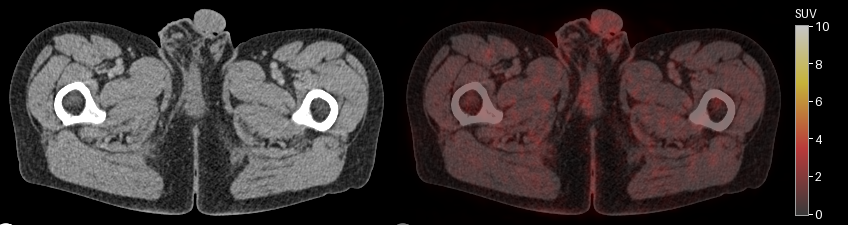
18F-FDG PET/CT, transverse slice; left: CT; right: fused PET/CT.
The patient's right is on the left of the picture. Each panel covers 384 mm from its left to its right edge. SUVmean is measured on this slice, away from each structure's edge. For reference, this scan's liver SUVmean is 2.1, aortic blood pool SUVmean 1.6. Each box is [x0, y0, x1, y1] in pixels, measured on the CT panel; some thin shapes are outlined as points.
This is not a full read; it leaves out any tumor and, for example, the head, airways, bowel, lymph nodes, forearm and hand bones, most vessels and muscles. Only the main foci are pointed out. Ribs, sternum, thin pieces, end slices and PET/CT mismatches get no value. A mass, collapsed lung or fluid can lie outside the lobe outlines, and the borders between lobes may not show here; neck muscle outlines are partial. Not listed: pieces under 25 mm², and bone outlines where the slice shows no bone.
Upper thighs.
On this slice:
- Left gluteus maximus: [236, 139, 341, 195]; mean SUV 0.8
- Right gluteus maximus: [48, 135, 158, 195]; mean SUV 0.8
- Left femur: [292, 89, 337, 130]; mean SUV 0.8
- Right femur: [54, 82, 105, 124]; mean SUV 1.0